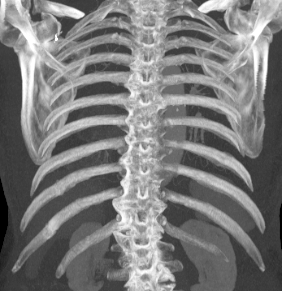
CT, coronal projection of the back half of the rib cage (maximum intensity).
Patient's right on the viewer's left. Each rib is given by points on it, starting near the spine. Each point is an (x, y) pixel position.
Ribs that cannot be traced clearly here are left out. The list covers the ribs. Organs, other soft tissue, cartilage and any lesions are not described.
Right rib 1: (120, 1)
Right rib 2: (120, 10) (78, 25)
Right rib 3: (120, 23) (78, 36)
Right rib 4: (119, 39) (98, 40)
Right rib 5: (118, 57) (97, 58)
Right rib 6: (116, 77) (95, 77)
Right rib 7: (114, 99) (93, 100) (73, 107)
Right rib 8: (114, 119) (93, 121) (72, 127)
Right rib 9: (113, 143) (92, 147) (71, 155)
Right rib 10: (112, 167) (91, 171) (70, 181)
Right rib 11: (111, 193) (90, 200) (69, 211)
Right rib 12: (111, 227) (90, 240) (71, 254)
Left rib 1: (178, 3) (198, 9)
Left rib 2: (178, 13)
Left rib 3: (178, 27) (199, 27)
Left rib 4: (177, 42) (198, 43)
Left rib 5: (176, 60) (196, 60)
Left rib 6: (174, 78) (195, 78)
Left rib 7: (172, 99) (193, 99) (214, 104)
Left rib 8: (172, 121) (193, 121) (214, 127)
Left rib 9: (172, 144) (192, 147) (213, 155)
Left rib 10: (171, 168) (191, 172) (212, 181)
Left rib 11: (170, 195) (190, 202) (211, 211)
Left rib 12: (169, 229) (190, 239) (212, 247)